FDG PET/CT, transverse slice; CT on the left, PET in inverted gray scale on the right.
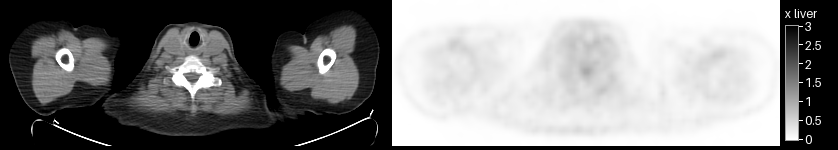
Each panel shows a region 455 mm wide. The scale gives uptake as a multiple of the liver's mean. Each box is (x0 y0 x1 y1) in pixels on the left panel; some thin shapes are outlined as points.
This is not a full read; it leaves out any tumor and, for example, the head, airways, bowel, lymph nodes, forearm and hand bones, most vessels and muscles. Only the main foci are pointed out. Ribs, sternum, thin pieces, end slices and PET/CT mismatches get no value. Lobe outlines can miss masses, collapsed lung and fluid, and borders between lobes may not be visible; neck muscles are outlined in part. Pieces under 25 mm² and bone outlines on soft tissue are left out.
The slice passes through the lower neck.
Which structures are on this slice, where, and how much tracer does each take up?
On this slice:
- Left deep back muscles (part): (198 89 217 107); mean uptake 0.4 times the liver's
- Right deep back muscles (part): (163 85 186 105); mean uptake 0.4 times the liver's
- Left humerus: (318 47 336 72); mean uptake 0.4 times the liver's
- Right humerus: (56 48 72 70); mean uptake 0.3 times the liver's
- Vertebrae (parts of two levels): (166 61 217 97) and (209 77 220 85)